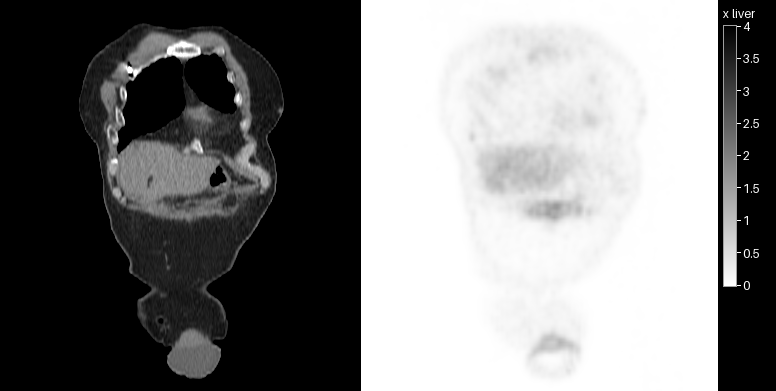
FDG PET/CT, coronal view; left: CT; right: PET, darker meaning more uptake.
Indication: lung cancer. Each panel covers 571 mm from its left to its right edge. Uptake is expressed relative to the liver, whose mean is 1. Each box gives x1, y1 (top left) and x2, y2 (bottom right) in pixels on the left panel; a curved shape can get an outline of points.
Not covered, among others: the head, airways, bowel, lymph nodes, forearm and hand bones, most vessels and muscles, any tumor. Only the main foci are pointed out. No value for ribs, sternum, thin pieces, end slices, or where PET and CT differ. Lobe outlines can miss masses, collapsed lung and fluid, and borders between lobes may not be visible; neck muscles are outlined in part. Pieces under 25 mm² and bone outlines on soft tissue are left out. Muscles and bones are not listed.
The plane lies in the front part of the trunk.
On this slice:
Liver: x1=117 y1=141 x2=218 y2=199; here 0.9 times the whole liver's mean
Right middle lobe: x1=118 y1=97 x2=183 y2=149; mean uptake 0.2 times the liver's
Left upper lobe: x1=185 y1=56 x2=235 y2=112; mean uptake 0.2 times the liver's
Right upper lobe: x1=125 y1=56 x2=182 y2=105; mean uptake 0.2 times the liver's
Stomach: x1=207 y1=166 x2=230 y2=190
Right ventricle: x1=191 y1=106 x2=212 y2=124